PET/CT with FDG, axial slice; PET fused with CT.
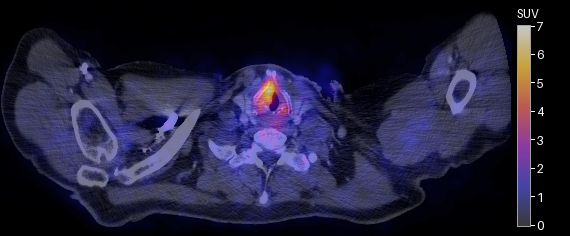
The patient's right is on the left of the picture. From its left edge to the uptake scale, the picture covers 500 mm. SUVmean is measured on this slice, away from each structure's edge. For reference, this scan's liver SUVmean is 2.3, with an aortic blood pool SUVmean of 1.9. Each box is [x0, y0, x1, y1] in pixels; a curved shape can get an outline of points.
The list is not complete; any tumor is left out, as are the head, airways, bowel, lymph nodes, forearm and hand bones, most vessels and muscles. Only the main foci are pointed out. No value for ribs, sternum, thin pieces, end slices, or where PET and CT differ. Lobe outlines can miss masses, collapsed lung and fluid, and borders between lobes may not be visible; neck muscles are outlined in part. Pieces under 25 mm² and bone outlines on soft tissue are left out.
Level of the thoracic inlet.
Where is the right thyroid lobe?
At [244, 98, 253, 121].
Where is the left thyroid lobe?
At [291, 99, 300, 116].
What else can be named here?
Right rib: [209, 141, 236, 159]
Left humerus: [446, 70, 475, 114]; SUVmean 0.7
Left rib: [307, 153, 316, 161]
Left deep back muscles: [271, 169, 303, 197]; SUVmean 0.8
Right deep back muscles: [229, 166, 260, 197]; SUVmean 0.9
Vertebrae (parts of two levels): [254, 129, 285, 148] and [229, 144, 262, 166] and [278, 152, 308, 169] and [260, 192, 267, 203]; SUVmean 1.7
Right clavicle: outline 198,108 201,110 197,119 165,163 129,182 115,174 116,168 128,167 155,154; SUVmean 0.7
Right humerus: [71, 100, 117, 165]; SUVmean 0.7
Right scapula: [78, 163, 109, 186]; SUVmean 0.5
A focus of increased uptake lies in the lower neck, near the midline, at [255, 79, 278, 110]; peak SUV 6.8 in this picture.